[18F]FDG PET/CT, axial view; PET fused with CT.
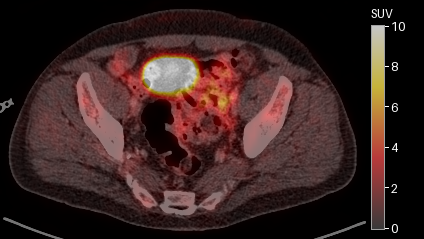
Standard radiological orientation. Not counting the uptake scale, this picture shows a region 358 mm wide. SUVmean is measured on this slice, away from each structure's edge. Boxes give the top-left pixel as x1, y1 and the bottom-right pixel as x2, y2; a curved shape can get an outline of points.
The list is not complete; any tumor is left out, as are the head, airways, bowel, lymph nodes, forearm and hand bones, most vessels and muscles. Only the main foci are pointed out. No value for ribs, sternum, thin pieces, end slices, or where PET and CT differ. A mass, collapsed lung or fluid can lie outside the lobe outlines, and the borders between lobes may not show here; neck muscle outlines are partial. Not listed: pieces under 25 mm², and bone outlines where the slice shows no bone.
Pelvis.
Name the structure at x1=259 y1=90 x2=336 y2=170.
Left gluteus medius, SUVmean 0.8.
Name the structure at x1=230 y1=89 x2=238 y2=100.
Left external iliac artery.
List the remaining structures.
Left ilium: x1=244 y1=77 x2=292 y2=157; SUVmean 1.8
Left iliopsoas: x1=237 y1=64 x2=296 y2=116; SUVmean 0.9
Left gluteus maximus: outline 328,157 332,157 332,166 323,179 257,194 227,210 222,206 257,178; SUVmean 0.6
Right gluteus maximus: outline 33,154 76,164 109,178 132,195 135,205 122,205 104,194 47,179 34,168; SUVmean 0.5
Right iliopsoas: x1=74 y1=61 x2=127 y2=117; SUVmean 1.0
Right ilium: x1=77 y1=74 x2=124 y2=160; SUVmean 1.5
Right gluteus minimus: outline 60,78 69,78 76,108 95,135 96,143 79,133 63,111 57,86; SUVmean 0.7
Right gluteus medius: x1=30 y1=84 x2=104 y2=163; SUVmean 0.8
Left gluteus minimus: outline 299,86 309,87 310,90 303,117 286,139 274,143 274,138 290,116; SUVmean 0.9
Right iliac vein: x1=131 y1=104 x2=139 y2=114
Right external iliac artery: x1=130 y1=97 x2=136 y2=105
Sacrum: x1=160 y1=191 x2=223 y2=214 and x1=133 y1=181 x2=156 y2=206; SUVmean 1.0
Urinary bladder: x1=167 y1=66 x2=177 y2=75
Left external iliac vein: x1=231 y1=101 x2=236 y2=114
On PET there is increased uptake at x1=140 y1=54 x2=201 y2=98, in or next to the urinary bladder (peak above SUV 10, the top of the scale).
There is also increased uptake at x1=199 y1=77 x2=232 y2=113 and x1=220 y1=69 x2=229 y2=77 (brightest of these: peak SUV 6.3 in this picture).